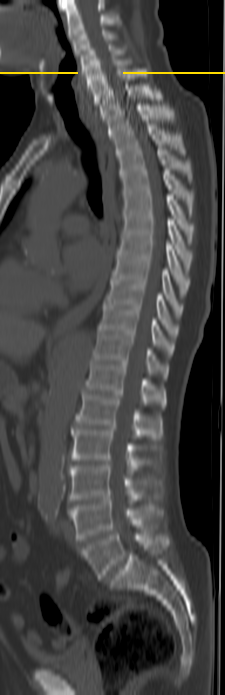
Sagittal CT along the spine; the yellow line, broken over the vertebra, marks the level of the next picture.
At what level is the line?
The line crosses the C5 vertebral body.
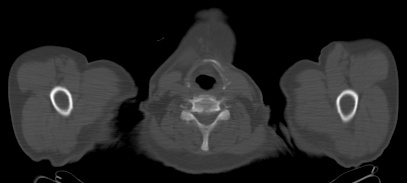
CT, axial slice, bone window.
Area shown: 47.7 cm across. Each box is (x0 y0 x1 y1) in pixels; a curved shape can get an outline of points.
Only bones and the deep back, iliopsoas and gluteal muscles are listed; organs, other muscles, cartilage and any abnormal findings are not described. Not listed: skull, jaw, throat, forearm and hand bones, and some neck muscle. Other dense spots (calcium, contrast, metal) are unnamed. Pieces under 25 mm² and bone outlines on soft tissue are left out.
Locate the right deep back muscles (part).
At (175 127 198 146).
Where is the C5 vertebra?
At (186 95 228 112).
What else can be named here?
Part of C6: outline 184,110 205,126 213,123 224,110 228,111 228,116 219,119 208,133 207,150 201,149 204,138 197,124 192,119 187,120 181,117
Right humerus: (50 84 72 115)
Left humerus: (336 87 358 121)
Left deep back muscles (part): (212 128 231 148)